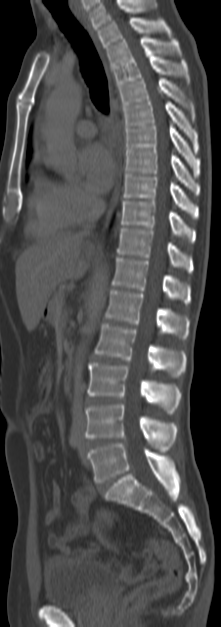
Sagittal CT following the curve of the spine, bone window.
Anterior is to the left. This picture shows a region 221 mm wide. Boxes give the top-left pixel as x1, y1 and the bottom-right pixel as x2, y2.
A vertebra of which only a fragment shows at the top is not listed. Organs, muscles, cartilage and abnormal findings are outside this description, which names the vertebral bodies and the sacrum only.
[{"structure": "T1", "location": "x1=90 y1=8 x2=107 y2=26"}, {"structure": "T2", "location": "x1=100 y1=25 x2=118 y2=44"}, {"structure": "T3", "location": "x1=107 y1=43 x2=130 y2=63"}, {"structure": "T4", "location": "x1=114 y1=61 x2=138 y2=83"}, {"structure": "T5", "location": "x1=119 y1=82 x2=145 y2=104"}, {"structure": "T6", "location": "x1=125 y1=104 x2=153 y2=125"}, {"structure": "T7", "location": "x1=126 y1=126 x2=155 y2=147"}, {"structure": "T8", "location": "x1=126 y1=151 x2=155 y2=173"}, {"structure": "T9", "location": "x1=125 y1=177 x2=155 y2=197"}, {"structure": "T10", "location": "x1=122 y1=202 x2=154 y2=226"}, {"structure": "T11", "location": "x1=119 y1=231 x2=152 y2=257"}, {"structure": "T12", "location": "x1=114 y1=261 x2=147 y2=287"}, {"structure": "L1", "location": "x1=107 y1=291 x2=141 y2=322"}, {"structure": "L2", "location": "x1=97 y1=324 x2=135 y2=358"}, {"structure": "L3", "location": "x1=88 y1=363 x2=127 y2=395"}, {"structure": "L4", "location": "x1=86 y1=405 x2=122 y2=437"}, {"structure": "L5", "location": "x1=89 y1=444 x2=127 y2=482"}, {"structure": "sacrum and coccyx", "location": "x1=104 y1=474 x2=205 y2=617"}]